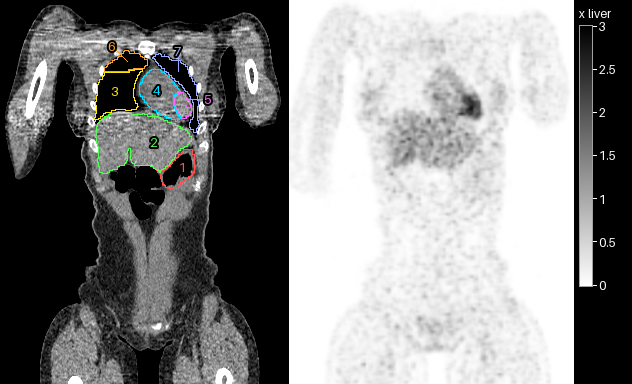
FDG PET/CT, coronal view; CT on the left, PET in inverted gray scale on the right.
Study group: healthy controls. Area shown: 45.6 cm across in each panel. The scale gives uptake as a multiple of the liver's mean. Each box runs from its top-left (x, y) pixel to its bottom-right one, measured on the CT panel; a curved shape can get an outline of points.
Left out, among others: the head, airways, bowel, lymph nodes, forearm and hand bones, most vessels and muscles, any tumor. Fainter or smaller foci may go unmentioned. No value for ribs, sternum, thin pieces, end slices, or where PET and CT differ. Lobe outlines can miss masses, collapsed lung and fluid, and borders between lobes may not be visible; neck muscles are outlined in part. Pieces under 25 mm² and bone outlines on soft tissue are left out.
The plane lies in the front part of the trunk.
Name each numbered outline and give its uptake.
1: stomach, mean uptake 0.3 times the liver's
2: liver, here 1.0 times the whole liver's mean
3: right middle lobe, mean uptake 0.2 times the liver's
4: right ventricle, mean uptake 0.9 times the liver's
5: myocardium, peak uptake 2.7 times the liver's mean
6: right upper lobe, mean uptake 0.2 times the liver's
7: left upper lobe, mean uptake 0.2 times the liver's
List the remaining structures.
Gallbladder: (102, 174) to (106, 176)
Left ventricle: (182, 106) to (186, 112)
Left pubic bone near the pubic tubercle: (156, 324) to (160, 329)
Left femur: (215, 368) to (232, 383); mean uptake 0.2 times the liver's
Right femur: (68, 375) to (81, 383); mean uptake 0.2 times the liver's
Left humerus: (245, 59) to (257, 94); mean uptake 0.1 times the liver's
Right humerus: (26, 60) to (45, 118); mean uptake 0.3 times the liver's
Sternum: (138, 40) to (154, 56)
Right ribs: (100, 66) to (103, 75) and (93, 84) to (96, 93) and (90, 101) to (95, 109) and (88, 117) to (94, 125) and (90, 141) to (97, 151)
Left ribs: (188, 66) to (192, 75) and (197, 84) to (200, 91) and (198, 103) to (203, 109) and (197, 122) to (205, 132) and (200, 142) to (207, 150)